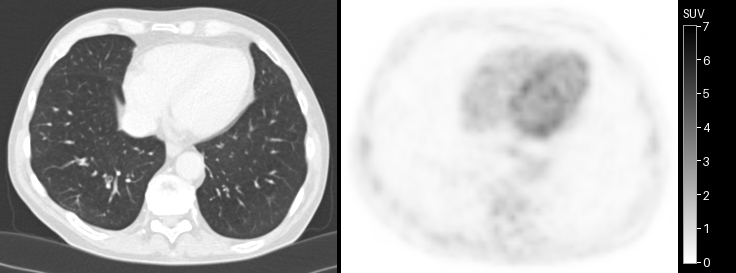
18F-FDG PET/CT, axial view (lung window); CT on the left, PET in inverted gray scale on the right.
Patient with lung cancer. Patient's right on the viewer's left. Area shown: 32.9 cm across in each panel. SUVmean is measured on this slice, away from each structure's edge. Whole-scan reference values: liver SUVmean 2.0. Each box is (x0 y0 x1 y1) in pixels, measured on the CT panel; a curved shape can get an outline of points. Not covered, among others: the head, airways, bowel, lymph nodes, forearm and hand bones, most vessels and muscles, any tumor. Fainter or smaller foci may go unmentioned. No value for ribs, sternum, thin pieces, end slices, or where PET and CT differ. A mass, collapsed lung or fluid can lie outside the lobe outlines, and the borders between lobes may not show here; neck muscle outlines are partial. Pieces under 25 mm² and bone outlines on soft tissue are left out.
Thoracic level.
| Structure | Location | Uptake |
|---|---|---|
| lower lobe of the left lung | (195 87 306 238) | mean SUV 0.2, well below the liver |
| lower lobe of the right lung | (28 74 164 230) | mean SUV 0.2, well below the liver |
| middle lobe of the right lung | (44 34 135 83) | mean SUV 0.2, well below the liver |
| upper lobe of the left lung | (248 42 291 99) | mean SUV 0.2, well below the liver |
| heart muscle | outline 225,47 240,48 251,60 251,87 240,113 229,126 212,135 196,135 187,127 211,124 235,103 245,79 242,57 237,53 219,56 207,68 197,86 178,104 178,119 170,109 170,97 205,57 | mean SUV 2.3, above the liver |
| right atrium | (124 73 164 129) | mean SUV 1.3, below the liver |
| left ventricle | (178 54 244 127) | mean SUV 2.2, similar to the liver |
| right ventricle | (141 42 223 101) | mean SUV 1.3, below the liver |
| aorta | (176 153 203 179) | mean SUV 1.0, below the liver |
| IVC | (122 111 155 135) | - |
| left paraspinal muscles | (178 234 223 255) | mean SUV 0.7 |
| right paraspinal muscles | (118 236 167 253) | mean SUV 0.8 |
| sternum | (153 24 176 31) | - |
| vertebra | (147 188 194 215) and (152 224 191 241) | - |
| right ribs | (50 53 59 66) and (28 93 35 110) and (24 137 29 156) and (31 174 44 196) and outline 68,213 74,214 82,224 96,233 106,234 107,236 104,238 91,238 71,223 | - |
| left ribs | (259 42 280 64) and (298 93 306 113) and (307 139 312 159) and (290 190 303 215) and (232 242 261 252) | - |